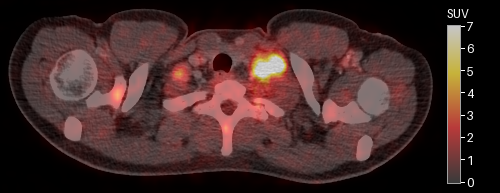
PET/CT with FDG, axial slice; fused image.
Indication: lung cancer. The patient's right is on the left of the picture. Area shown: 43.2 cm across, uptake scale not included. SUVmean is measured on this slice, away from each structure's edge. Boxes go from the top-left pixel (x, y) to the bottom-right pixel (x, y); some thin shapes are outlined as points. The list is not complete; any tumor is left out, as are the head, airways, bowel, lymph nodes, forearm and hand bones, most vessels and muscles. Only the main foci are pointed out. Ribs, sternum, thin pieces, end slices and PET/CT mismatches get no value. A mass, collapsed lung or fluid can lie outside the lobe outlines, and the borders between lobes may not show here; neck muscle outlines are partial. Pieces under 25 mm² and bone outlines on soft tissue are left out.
Lower neck and top of the chest.
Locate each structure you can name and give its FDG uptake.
Left thyroid lobe: (225, 45) to (244, 65). Right thyroid lobe: (205, 45) to (224, 63). Left deep back muscles (234, 119) to (264, 149): SUVmean 0.9. Right deep back muscles, (191, 118) to (221, 147), SUVmean 1.0. Left clavicle, outline (290, 53) (299, 56) (311, 72) (318, 114) (306, 101), SUVmean 0.8. Right clavicle (120, 63) to (148, 111): SUVmean 0.8. Left humerus (355, 77) to (389, 116): SUVmean 0.3. The right humerus is at (49, 50) to (97, 101), SUVmean 0.4. Left scapula, (322, 98) to (372, 123) and (356, 135) to (372, 160), SUVmean 1.1. Right scapula (83, 78) to (125, 110) and (64, 117) to (81, 140): SUVmean 1.5. Vertebrae (parts of two levels), (215, 81) to (245, 97) and outline (214, 96) (225, 98) (219, 102) (219, 109) (226, 116) (231, 116) (242, 103) (234, 98) (238, 96) (249, 104) (261, 105) (267, 113) (265, 120) (251, 115) (237, 119) (231, 128) (228, 154) (222, 152) (222, 124) (211, 113) (192, 110) (195, 105) (204, 104), SUVmean 1.9. Right rib: (165, 91) to (209, 109). The left rib is at (252, 97) to (282, 115).
A focus of increased uptake lies in the lower neck, left of the midline, at (250, 51) to (286, 86); peak above SUV 7, the top of the scale. There is a focus of increased uptake in the lower neck, right of the midline (peak SUV 4.0 in this picture), at (174, 68) to (183, 77).